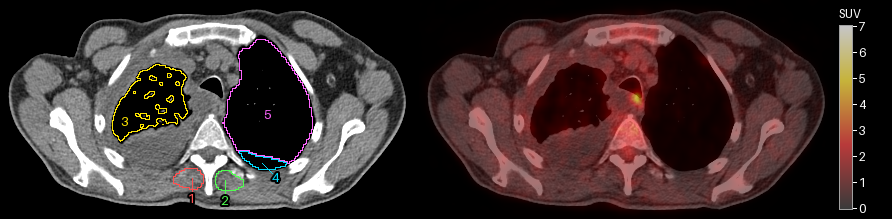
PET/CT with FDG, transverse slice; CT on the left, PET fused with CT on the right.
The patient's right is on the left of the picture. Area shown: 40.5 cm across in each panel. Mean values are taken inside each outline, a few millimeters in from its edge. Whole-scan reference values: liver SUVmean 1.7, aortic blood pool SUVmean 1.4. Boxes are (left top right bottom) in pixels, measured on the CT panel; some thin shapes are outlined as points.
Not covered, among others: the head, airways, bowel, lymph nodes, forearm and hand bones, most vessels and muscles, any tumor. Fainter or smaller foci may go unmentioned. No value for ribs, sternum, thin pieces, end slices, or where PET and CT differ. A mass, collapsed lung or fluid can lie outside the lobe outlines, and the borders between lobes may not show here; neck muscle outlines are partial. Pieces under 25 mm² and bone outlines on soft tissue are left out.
Thoracic level.
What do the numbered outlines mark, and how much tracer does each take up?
1: right deep back muscles, SUVmean 0.7
2: left deep back muscles, SUVmean 0.9
3: right upper lobe, SUVmean 0.7, below the liver
4: left lower lobe
5: left upper lobe, SUVmean 0.4, well below the liver
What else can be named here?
Left scapula: outline 354,118 359,119 364,128 346,139 340,153 326,169 324,180 331,188 324,192 305,191 295,200 294,189 334,156 344,124; SUVmean 1.2
Right scapula: outline 56,107 62,108 70,118 81,151 100,169 121,182 121,193 97,172 90,175 86,185 74,179 80,171 79,161 65,135 49,122; SUVmean 1.2
Sternum: (185 22 238 43)
Vertebrae (parts of two levels): (192 114 226 149) and (216 156 226 160) and outline 192,157 201,159 206,164 215,164 216,161 226,159 225,163 212,174 211,193 206,192 206,174 200,166 193,163 and (232 168 241 175); SUVmean 2.4
Right ribs: (166 27 187 46) and (109 56 128 84) and (95 116 103 132) and (105 148 123 167) and (181 148 191 161)
Left ribs: (238 26 253 43) and (290 57 312 93) and (312 124 320 141) and (226 147 242 165) and (289 159 306 172)
A focus of increased uptake lies in the chest, near the midline, next to the left upper lobe, at (211 92 223 106); peak SUV 5.0 in this picture.